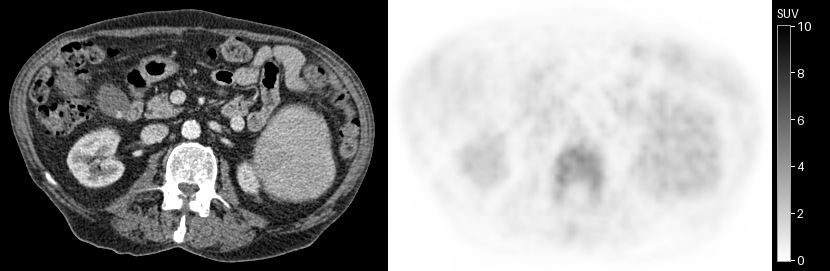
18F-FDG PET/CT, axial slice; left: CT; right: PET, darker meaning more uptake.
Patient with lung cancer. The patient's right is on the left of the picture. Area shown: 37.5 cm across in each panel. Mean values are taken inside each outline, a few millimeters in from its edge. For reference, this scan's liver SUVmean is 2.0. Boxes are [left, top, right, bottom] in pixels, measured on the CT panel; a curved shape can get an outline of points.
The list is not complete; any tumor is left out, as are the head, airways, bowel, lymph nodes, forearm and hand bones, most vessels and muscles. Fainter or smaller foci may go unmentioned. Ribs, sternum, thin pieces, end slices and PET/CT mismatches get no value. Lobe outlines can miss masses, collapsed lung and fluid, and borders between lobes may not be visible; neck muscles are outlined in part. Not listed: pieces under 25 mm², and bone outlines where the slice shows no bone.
The slice passes through the abdomen.
| Structure | Location | Uptake |
|---|---|---|
| gallbladder | [95, 85, 127, 113] and [60, 79, 84, 93] | SUVmean 0.6, well below the liver |
| left kidney | [237, 162, 259, 195] | - |
| right kidney | [66, 128, 124, 187] | SUVmean 1.7, similar to the liver |
| pancreas | [146, 94, 179, 118] | SUVmean 1.4, below the liver |
| spleen | [255, 106, 335, 199] | SUVmean 1.9, similar to the liver |
| stomach | [139, 55, 178, 81] | SUVmean 1.2, below the liver |
| aorta | [182, 120, 201, 138] | SUVmean 1.4, below the liver |
| inferior vena cava | [142, 123, 168, 142] | SUVmean 1.3, below the liver |
| left deep back muscles | [189, 209, 248, 247] | SUVmean 0.8 |
| right deep back muscles | [115, 202, 174, 239] | SUVmean 0.7 |
| left psoas | [220, 160, 236, 201] | - |
| right psoas | [140, 155, 158, 185] | - |
| vertebrae (parts of two levels) | [157, 143, 228, 216] and [169, 197, 181, 208] and [191, 200, 201, 211] and [174, 217, 185, 241] | SUVmean 3.4 |
| right rib | [46, 174, 54, 182] | - |